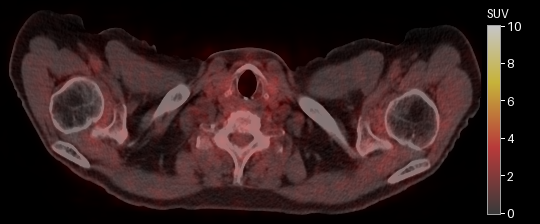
PET/CT with FDG, transverse slice; fused image.
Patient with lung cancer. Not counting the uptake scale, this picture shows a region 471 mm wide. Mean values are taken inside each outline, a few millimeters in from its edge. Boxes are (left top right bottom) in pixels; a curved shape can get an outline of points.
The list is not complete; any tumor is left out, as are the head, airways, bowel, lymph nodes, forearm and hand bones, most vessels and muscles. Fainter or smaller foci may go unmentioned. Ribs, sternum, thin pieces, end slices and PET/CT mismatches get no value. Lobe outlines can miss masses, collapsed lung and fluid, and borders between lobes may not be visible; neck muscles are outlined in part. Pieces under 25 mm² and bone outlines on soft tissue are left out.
The slice passes through the lower neck.
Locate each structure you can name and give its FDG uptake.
Outlined structures:
- Left thyroid lobe: (269 84 274 93)
- Left deep back muscles (part): (247 154 278 184); SUVmean 1.2
- Right deep back muscles (part): (201 151 230 180); SUVmean 1.1
- Left clavicle: outline 299,95 310,97 326,111 344,143 300,106; SUVmean 0.5
- Right clavicle: (154 83 190 116); SUVmean 0.5
- Left humerus: (384 89 439 151); SUVmean 0.6
- Right humerus: (49 77 103 133); SUVmean 0.4
- Left scapula: (356 123 395 157) and (388 159 429 183); SUVmean 1.1
- Right scapula: (86 110 127 145) and (54 141 88 168); SUVmean 1.0
- Vertebrae (parts of three levels): (231 111 257 119) and outline 230,117 241,123 258,118 259,131 281,129 284,132 280,136 271,136 267,147 250,154 241,171 240,182 234,182 236,165 230,152 219,147 212,131 201,128 204,123 215,124 221,129 and (196 137 210 148); SUVmean 1.5
- Right rib: (194 133 219 144)